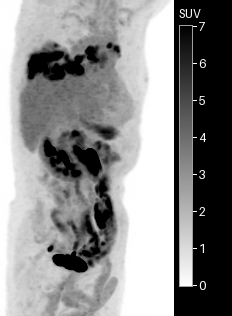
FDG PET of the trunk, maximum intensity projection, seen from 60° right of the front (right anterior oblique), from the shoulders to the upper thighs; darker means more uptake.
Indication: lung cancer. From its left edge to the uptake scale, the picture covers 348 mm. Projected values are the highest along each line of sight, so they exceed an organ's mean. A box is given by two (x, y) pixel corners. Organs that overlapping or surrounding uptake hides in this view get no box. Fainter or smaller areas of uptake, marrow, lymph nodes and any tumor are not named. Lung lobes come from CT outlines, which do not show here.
[{"structure": "right kidney", "location": "(38, 128)-(76, 181)", "uptake": "peak above the display maximum of SUV 7"}, {"structure": "left kidney", "location": "(66, 139)-(102, 178)", "uptake": "peak above the display maximum of SUV 7"}, {"structure": "bladder", "location": "(51, 250)-(94, 274)", "uptake": "peak above the display maximum of SUV 7"}]
An area of increased uptake lies in the chest, right of the midline, covering (26, 43)-(84, 81); peak above the display maximum of SUV 7. Focal uptake in the chest, near the midline, at (73, 44)-(100, 63): peak above the display maximum of SUV 7. Focal uptake in the chest, near the midline, at (105, 41)-(120, 53): peak above the display maximum of SUV 7. A focus of increased uptake lies in the lower chest or upper abdomen, right of the midline, at (69, 128)-(84, 144); peak above the display maximum of SUV 7.
Further increased uptake at (93, 183)-(114, 230), (80, 212)-(100, 251), (80, 245)-(107, 260), (70, 221)-(79, 233) and (72, 241)-(79, 250) (highest among them: peak above the display maximum of SUV 7) lies outside the named organs, though on this projection it may overlap them. There is also increased uptake at (89, 152)-(98, 178) on this projection (peak above the display maximum of SUV 7).